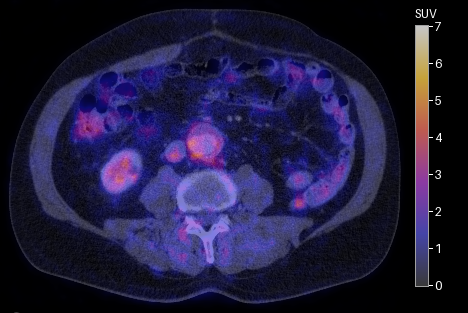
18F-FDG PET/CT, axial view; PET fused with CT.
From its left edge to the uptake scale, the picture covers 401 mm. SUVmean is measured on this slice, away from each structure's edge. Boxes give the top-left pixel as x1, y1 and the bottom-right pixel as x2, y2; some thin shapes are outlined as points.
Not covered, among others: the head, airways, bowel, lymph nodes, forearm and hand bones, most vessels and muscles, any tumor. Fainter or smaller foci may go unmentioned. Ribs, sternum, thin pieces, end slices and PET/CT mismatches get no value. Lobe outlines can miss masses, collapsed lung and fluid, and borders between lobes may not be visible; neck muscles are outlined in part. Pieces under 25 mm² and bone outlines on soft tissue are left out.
The slice passes through the abdomen.
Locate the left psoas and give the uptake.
At x1=236 y1=166 x2=271 y2=212; SUVmean about 1.0.
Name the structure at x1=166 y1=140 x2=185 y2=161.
Inferior vena cava, SUVmean about 2.4.
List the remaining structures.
Vertebrae (parts of two levels): x1=178 y1=174 x2=201 y2=210 and x1=221 y1=179 x2=234 y2=204 and x1=221 y1=216 x2=231 y2=224 and x1=184 y1=217 x2=192 y2=224 and outline 192,222 206,233 218,222 228,226 228,230 221,230 212,237 212,262 207,261 204,240 195,233 187,232 186,228
Left deep back muscles: x1=218 y1=225 x2=283 y2=270; SUVmean about 1.1
Right deep back muscles: x1=129 y1=229 x2=201 y2=272; SUVmean about 1.1
Right kidney: x1=101 y1=149 x2=141 y2=193; SUVmean about 2.8
Right psoas: x1=141 y1=168 x2=177 y2=215; SUVmean about 1.1
Aorta: x1=189 y1=123 x2=221 y2=159; SUVmean about 2.4